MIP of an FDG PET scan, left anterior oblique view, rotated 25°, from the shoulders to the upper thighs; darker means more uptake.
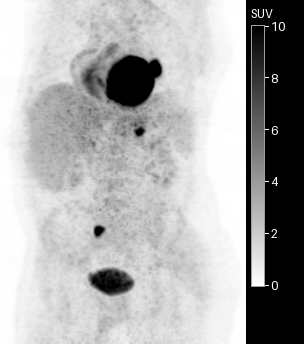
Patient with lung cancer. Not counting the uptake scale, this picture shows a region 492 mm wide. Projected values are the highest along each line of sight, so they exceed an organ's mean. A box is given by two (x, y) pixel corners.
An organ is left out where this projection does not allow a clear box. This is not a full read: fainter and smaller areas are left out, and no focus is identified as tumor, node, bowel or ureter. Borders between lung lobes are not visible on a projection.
Organs that stand out:
- Heart: (68, 41)-(156, 108); peak above the display maximum of SUV 10
- Liver: (25, 84)-(163, 192); around SUV 3.4 as projected
- Spleen: (135, 95)-(194, 159); around SUV 2.5 as projected
- Left kidney: (135, 130)-(180, 191); SUV up to 7.2 here
- Right kidney: (61, 129)-(102, 191); SUV up to 6.1 here
- Bladder: (85, 266)-(136, 297); peak above the display maximum of SUV 10
A focus of increased uptake lies in the chest, left of the midline, at (147, 56)-(163, 81); peak above the display maximum of SUV 10. There is a focus of increased uptake over the spine (SUV up to 5.8 here), at (118, 129)-(128, 138).
Further areas of uptake project over the abdomen or pelvis at (92, 223)-(107, 239); peak above the display maximum of SUV 10.